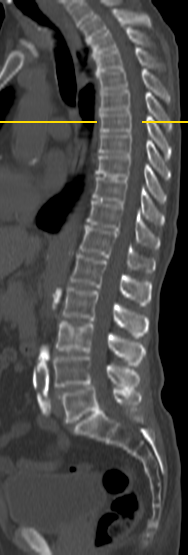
The yellow line on this side view shows where the following axial slice lies.
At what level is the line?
The line crosses the T7 vertebral body.
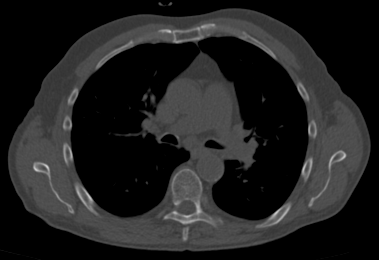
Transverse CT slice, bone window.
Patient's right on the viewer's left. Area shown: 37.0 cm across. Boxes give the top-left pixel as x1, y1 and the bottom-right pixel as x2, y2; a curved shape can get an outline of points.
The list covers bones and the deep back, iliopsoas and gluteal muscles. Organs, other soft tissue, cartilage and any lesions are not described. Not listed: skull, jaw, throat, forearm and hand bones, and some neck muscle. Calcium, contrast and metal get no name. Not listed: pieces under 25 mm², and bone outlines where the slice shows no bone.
Structures:
Part of T6: x1=183 y1=226 x2=188 y2=239
T7 vertebra: x1=163 y1=169 x2=222 y2=227
Left 3rd rib: x1=241 y1=32 x2=277 y2=59
Left 4th rib: x1=298 y1=83 x2=308 y2=100
Left 5th rib: x1=309 y1=121 x2=315 y2=137
Left 6th rib: x1=301 y1=158 x2=311 y2=182
Left 7th rib: x1=255 y1=203 x2=289 y2=227
Right 3rd rib: x1=95 y1=41 x2=132 y2=70
Right 4th rib: x1=68 y1=89 x2=77 y2=105
Right 5th rib: x1=64 y1=117 x2=70 y2=130
Right 6th rib: x1=64 y1=143 x2=72 y2=165
Right 7th rib: x1=76 y1=185 x2=98 y2=216
Sternum: x1=171 y1=26 x2=204 y2=43
Left scapula: outline 339,150 345,153 345,157 332,164 326,188 309,206 311,198 317,195 324,187 328,176 329,160
Right scapula: outline 35,162 45,163 49,167 52,185 58,195 72,207 72,213 55,195 47,175 34,170 33,164
Left deep back muscles: x1=192 y1=225 x2=229 y2=240
Right deep back muscles: x1=144 y1=223 x2=180 y2=239